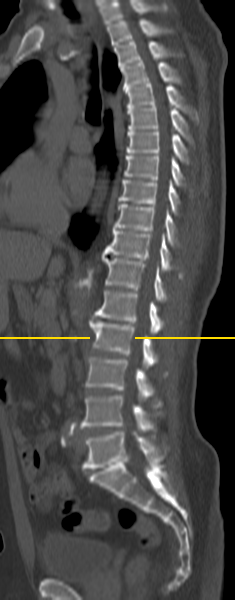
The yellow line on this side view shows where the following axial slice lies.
The slice is at L2.
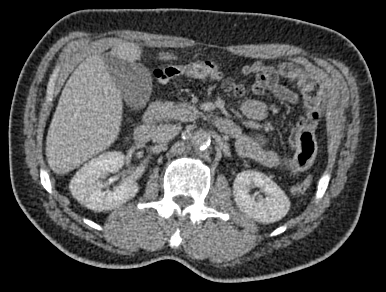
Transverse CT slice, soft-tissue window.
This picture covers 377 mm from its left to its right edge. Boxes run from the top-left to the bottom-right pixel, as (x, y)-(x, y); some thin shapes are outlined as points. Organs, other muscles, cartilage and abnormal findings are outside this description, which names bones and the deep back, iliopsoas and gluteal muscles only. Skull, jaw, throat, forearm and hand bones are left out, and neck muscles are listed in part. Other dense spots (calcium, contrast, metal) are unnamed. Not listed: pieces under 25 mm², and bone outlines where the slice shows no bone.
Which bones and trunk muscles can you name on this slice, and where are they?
| Structure | Location |
|---|---|
| part of L1 | (172, 231)-(180, 244) and (166, 211)-(171, 216) |
| L2 vertebra | (138, 158)-(228, 219) |
| left 11th rib | (317, 175)-(328, 196) |
| left 12th rib | (271, 226)-(285, 234) |
| right 11th rib | (41, 169)-(49, 191) |
| right 12th rib | (84, 218)-(100, 228) |
| left deep back muscles | (185, 219)-(250, 261) |
| right deep back muscles | (107, 211)-(173, 248) |
| left psoas | (210, 175)-(231, 207) |
| right psoas | (146, 169)-(158, 197) |